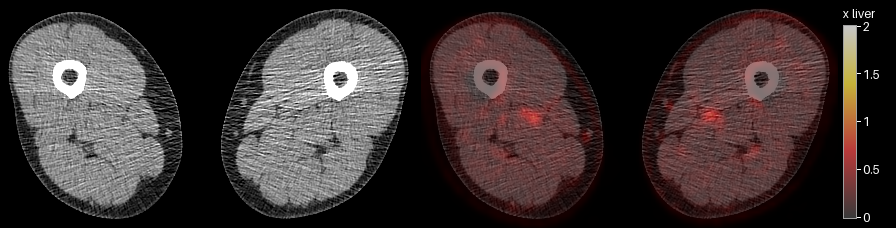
[18F]FDG PET/CT, axial slice; left: CT; right: fused PET/CT.
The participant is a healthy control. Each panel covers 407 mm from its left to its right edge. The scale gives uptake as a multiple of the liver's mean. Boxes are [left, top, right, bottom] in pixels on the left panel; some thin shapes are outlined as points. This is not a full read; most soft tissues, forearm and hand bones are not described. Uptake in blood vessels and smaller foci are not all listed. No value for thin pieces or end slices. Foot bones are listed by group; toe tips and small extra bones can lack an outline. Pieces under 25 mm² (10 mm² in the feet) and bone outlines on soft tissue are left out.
The slice passes through the thighs.
Left femur [323, 61, 357, 100]: about 0.1 x liver. The right femur is at [52, 59, 86, 98], about 0.1 x liver.